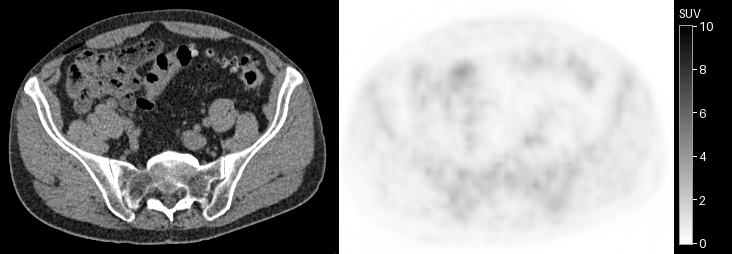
FDG PET/CT, transverse slice; left: CT; right: PET, darker meaning more uptake.
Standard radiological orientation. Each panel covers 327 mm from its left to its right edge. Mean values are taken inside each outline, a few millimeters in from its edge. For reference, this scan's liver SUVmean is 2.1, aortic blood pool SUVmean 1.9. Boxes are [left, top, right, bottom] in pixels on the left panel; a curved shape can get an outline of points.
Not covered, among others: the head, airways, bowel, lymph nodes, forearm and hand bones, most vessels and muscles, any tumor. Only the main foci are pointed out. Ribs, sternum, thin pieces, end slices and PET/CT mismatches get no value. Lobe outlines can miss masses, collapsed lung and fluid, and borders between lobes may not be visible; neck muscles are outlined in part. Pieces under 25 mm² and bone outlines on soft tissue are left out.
Pelvis.
On this slice:
Left iliac artery: [203, 118, 209, 126]
Right iliac artery: [107, 99, 115, 107]
Left iliac vein: [183, 131, 206, 149]; mean SUV 2.0, similar to the liver
Right iliac vein: [119, 118, 134, 134]
Left paraspinal muscles: [178, 210, 203, 227]; mean SUV 1.0
Right paraspinal muscles: [135, 210, 165, 229]; mean SUV 0.8
Left gluteus maximus: outline 290,175 299,176 300,181 288,195 240,217 221,221 241,199; mean SUV 0.8
Right gluteus maximus: [35, 182, 117, 226]; mean SUV 0.7
Left gluteus medius: outline 303,96 311,107 311,147 306,160 266,178 248,191 236,192 249,165 289,129 295,118 296,104; mean SUV 0.9
Right gluteus medius: outline 21,113 26,115 38,137 55,155 91,179 94,192 78,191 68,184 42,180 33,174 22,158 19,146 16,119; mean SUV 0.7
Left gluteus minimus: [263, 93, 295, 150]
Right gluteus minimus: outline 27,102 31,102 34,107 38,121 46,134 68,153 72,160 59,154 39,137 27,114
Left iliopsoas muscle: [209, 99, 260, 149] and [263, 75, 283, 124]; mean SUV 0.7
Right iliopsoas muscle: [49, 96, 120, 152]; mean SUV 0.8
Left iliac bone: outline 287,67 294,68 302,76 302,81 292,88 282,126 246,162 235,182 228,209 209,220 204,217 204,208 224,180 223,159 248,147 266,132 276,114; mean SUV 1.7
Right iliac bone: outline 30,78 37,79 52,120 61,134 93,155 108,159 123,206 132,213 131,220 124,220 107,206 103,193 83,162 47,132 35,101 24,89; mean SUV 1.6
Sacrum: [110, 151, 223, 220]; mean SUV 1.8